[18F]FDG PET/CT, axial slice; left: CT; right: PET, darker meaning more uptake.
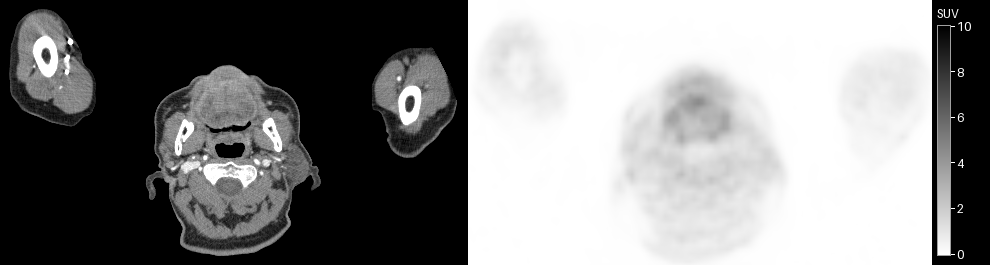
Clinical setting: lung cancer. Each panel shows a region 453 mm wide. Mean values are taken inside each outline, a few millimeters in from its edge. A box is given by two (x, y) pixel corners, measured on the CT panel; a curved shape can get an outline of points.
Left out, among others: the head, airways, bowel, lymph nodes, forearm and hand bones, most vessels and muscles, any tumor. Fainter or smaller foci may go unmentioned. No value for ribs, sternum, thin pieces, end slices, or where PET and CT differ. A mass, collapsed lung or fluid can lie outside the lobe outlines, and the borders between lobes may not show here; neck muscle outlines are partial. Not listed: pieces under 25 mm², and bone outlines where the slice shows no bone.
Level of the upper cervical spine.
[{"structure": "left humerus", "location": "(399, 84)-(420, 124)", "uptake": "SUVmean about 0.6"}, {"structure": "right humerus", "location": "(33, 34)-(57, 77)", "uptake": "SUVmean about 0.8"}, {"structure": "cervical vertebra", "location": "(204, 162)-(255, 184)", "uptake": "SUVmean about 1.8"}]
A focus of increased uptake lies at the level of the upper neck, over 4 cm in front of the spine, near the midline, at (198, 93)-(244, 125); peak SUV 4.5 in this picture. A focus of increased uptake lies at the level of the upper neck, left of the midline, in front of the spine, at (241, 112)-(260, 137); peak SUV 3.6 in this picture. A focus of increased uptake lies at the level of the upper neck, right of the midline, in front of the spine, at (211, 134)-(215, 141); peak SUV 3.3 in this picture. A focus of increased uptake lies at the level of the upper neck, over 4 cm in front of the spine, near the midline, at (234, 116)-(239, 120); peak SUV 3.1 in this picture.